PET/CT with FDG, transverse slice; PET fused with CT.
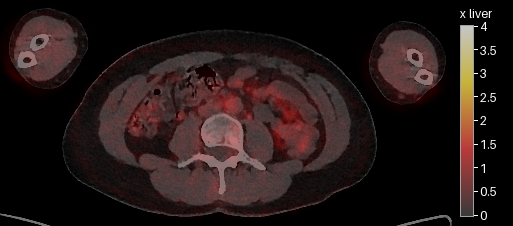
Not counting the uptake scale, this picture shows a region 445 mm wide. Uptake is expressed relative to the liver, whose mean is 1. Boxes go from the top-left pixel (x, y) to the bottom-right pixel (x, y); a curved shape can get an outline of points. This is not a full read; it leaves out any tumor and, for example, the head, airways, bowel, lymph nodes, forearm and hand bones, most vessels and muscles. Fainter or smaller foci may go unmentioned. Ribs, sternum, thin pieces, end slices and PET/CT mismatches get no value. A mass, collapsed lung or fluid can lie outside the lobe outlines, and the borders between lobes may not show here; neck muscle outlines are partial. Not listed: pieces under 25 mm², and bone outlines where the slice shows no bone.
The slice passes through the abdomen.
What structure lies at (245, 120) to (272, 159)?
Left psoas, mean uptake 0.2 times the liver's.
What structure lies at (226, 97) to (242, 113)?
Aorta.
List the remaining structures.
Vertebra: outline (216, 114) (229, 115) (240, 123) (243, 131) (241, 147) (264, 166) (262, 170) (243, 161) (238, 161) (235, 167) (227, 165) (223, 169) (224, 190) (221, 193) (219, 169) (215, 165) (208, 165) (201, 159) (183, 167) (178, 165) (198, 154) (210, 155) (224, 162) (239, 153) (237, 148) (229, 145) (205, 145) (201, 136) (202, 125); mean uptake 0.4 times the liver's
Left deep back muscles: (227, 168) to (286, 204); mean uptake 0.2 times the liver's
Right psoas: (170, 117) to (198, 156); mean uptake 0.3 times the liver's
Right deep back muscles: (155, 168) to (217, 202); mean uptake 0.3 times the liver's